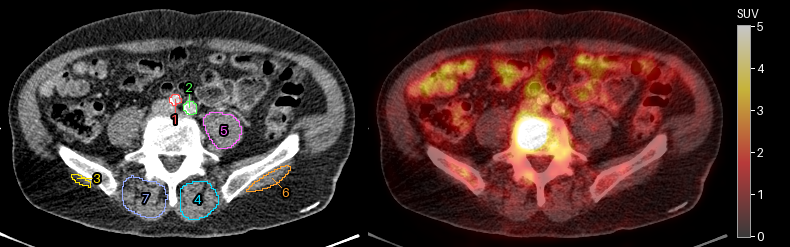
[18F]FDG PET/CT, axial view; left: CT; right: fused PET/CT.
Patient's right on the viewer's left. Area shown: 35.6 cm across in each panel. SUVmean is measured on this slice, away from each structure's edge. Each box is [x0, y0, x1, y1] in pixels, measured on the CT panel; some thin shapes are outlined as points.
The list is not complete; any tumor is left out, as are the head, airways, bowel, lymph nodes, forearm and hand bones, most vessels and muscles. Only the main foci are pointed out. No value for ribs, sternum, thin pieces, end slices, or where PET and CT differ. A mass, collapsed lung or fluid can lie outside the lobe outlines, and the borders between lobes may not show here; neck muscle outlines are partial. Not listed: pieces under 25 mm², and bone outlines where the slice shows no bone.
Level of the iliac crests.
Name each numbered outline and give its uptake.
1: right common iliac artery
2: left common iliac artery
3: right gluteus medius
4: left paraspinal muscles, mean SUV 0.9
5: left psoas muscle, mean SUV 0.9
6: left gluteus medius
7: right paraspinal muscles, mean SUV 0.9
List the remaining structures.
Right common iliac vein: [154, 103, 164, 110]
Right psoas muscle: [108, 108, 142, 145]; mean SUV 0.9
Left iliac bone: outline 289,134 298,135 296,153 259,174 226,202 222,186 229,175 272,154; mean SUV 1.3
Right iliac bone: outline 59,144 110,171 116,183 115,194 106,193 96,182 69,167 60,156; mean SUV 1.8
Vertebra: outline 157,117 195,121 201,147 218,158 200,160 196,173 177,182 175,204 171,205 168,183 155,174 146,176 144,162 125,159 126,155 143,147 148,123; mean SUV 2.5 outside the focus
A focus of increased uptake lies in the spine, at [148, 116, 180, 149]; peak above the display maximum of SUV 5.